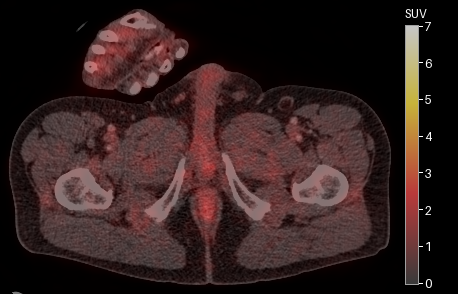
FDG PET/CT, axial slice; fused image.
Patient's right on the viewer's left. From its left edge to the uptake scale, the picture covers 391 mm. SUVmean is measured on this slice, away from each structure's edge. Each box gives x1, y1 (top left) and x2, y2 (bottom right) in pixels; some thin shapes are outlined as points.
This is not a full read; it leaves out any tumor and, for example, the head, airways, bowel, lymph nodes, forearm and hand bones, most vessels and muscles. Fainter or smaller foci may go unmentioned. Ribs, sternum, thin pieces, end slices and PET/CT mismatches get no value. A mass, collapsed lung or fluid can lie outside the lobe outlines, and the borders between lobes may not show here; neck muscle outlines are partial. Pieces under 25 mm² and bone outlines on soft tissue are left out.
Pelvic level.
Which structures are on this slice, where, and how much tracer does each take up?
| Structure | Location | Uptake |
|---|---|---|
| left gluteus maximus | x1=240 y1=210 x2=365 y2=266 | mean SUV 0.5 |
| right gluteus maximus | x1=44 y1=214 x2=182 y2=266 | mean SUV 0.4 |
| left ischiopubic ramus and ischium | outline 223,153 227,154 245,189 270,205 270,210 262,218 249,216 234,198 221,156 | mean SUV 0.6 |
| right ischiopubic ramus and ischium | outline 181,159 184,159 184,175 176,199 165,218 157,221 145,210 165,195 | mean SUV 0.6 |
| left femur | x1=293 y1=164 x2=348 y2=206 | mean SUV 0.6 |
| right femur | x1=54 y1=168 x2=111 y2=210 | mean SUV 0.5 |